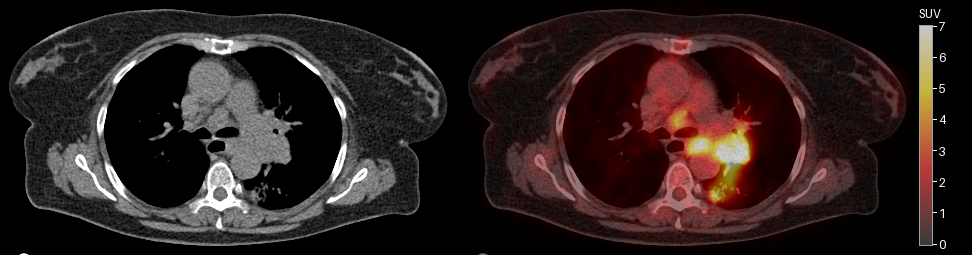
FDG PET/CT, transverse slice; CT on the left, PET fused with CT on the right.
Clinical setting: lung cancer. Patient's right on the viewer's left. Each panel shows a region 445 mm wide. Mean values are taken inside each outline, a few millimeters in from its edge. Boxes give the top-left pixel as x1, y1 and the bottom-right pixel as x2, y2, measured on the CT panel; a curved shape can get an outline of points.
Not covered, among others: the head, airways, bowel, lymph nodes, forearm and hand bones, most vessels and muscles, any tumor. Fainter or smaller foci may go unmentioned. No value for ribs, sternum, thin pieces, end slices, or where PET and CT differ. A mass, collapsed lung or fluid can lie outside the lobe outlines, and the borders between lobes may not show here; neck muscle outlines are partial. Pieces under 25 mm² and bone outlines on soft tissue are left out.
Chest.
Left lower lobe, x1=260 y1=171 x2=316 y2=209 and x1=244 y1=178 x2=252 y2=190, SUVmean 1.0. Right lower lobe at outline 204,171 194,195 182,203 171,206 149,203 159,201 177,188 196,181. Left upper lobe, x1=235 y1=48 x2=340 y2=187, SUVmean 0.6. Right upper lobe, x1=104 y1=45 x2=206 y2=201, SUVmean 0.6. Aorta x1=189 y1=61 x2=229 y2=100 and x1=230 y1=138 x2=260 y2=180: SUVmean 1.8. Pulmonary artery x1=227 y1=82 x2=279 y2=155 and x1=215 y1=108 x2=223 y2=117: SUVmean 1.9. The left deep back muscles are at x1=224 y1=208 x2=257 y2=226, SUVmean 0.9. The right deep back muscles are at x1=183 y1=207 x2=216 y2=226, SUVmean 1.3. Left scapula: x1=329 y1=169 x2=366 y2=201. The right scapula is at x1=75 y1=155 x2=113 y2=198. Sternum at x1=210 y1=39 x2=234 y2=53. Vertebrae (parts of two levels), x1=190 y1=162 x2=248 y2=212 and x1=217 y1=218 x2=220 y2=227, SUVmean 1.9. Right ribs at x1=113 y1=62 x2=134 y2=83 and x1=97 y1=107 x2=106 y2=135 and x1=106 y1=164 x2=128 y2=198. Left ribs at x1=300 y1=59 x2=320 y2=75 and x1=334 y1=98 x2=345 y2=118 and x1=331 y1=144 x2=345 y2=183 and x1=236 y1=185 x2=241 y2=193.
An area of increased uptake lies in the chest, left of the midline, next to the aorta and the left lower lobe, covering x1=227 y1=123 x2=293 y2=202; peak above SUV 7, the top of the scale. Focal uptake in the chest, near the midline, next to the pulmonary artery, at x1=211 y1=115 x2=227 y2=129: peak SUV 4.7 in this picture.